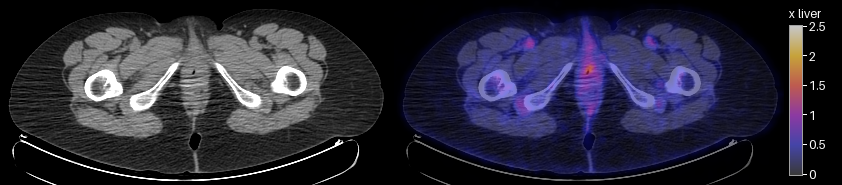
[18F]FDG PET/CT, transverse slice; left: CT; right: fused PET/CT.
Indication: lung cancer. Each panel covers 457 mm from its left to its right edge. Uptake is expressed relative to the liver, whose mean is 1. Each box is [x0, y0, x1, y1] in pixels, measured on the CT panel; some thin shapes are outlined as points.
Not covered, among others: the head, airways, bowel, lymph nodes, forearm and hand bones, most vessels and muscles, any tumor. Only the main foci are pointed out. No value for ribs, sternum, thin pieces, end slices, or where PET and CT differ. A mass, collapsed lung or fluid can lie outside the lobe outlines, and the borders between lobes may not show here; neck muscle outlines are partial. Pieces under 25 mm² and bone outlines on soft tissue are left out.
The slice passes through the pelvis.
[{"structure": "left gluteus maximus", "location": "[229, 99, 315, 133]", "uptake": "mean uptake 0.2 times the liver's"}, {"structure": "right gluteus maximus", "location": "[76, 107, 160, 136]", "uptake": "mean uptake 0.3 times the liver's"}, {"structure": "left inferior pubic (ischiopubic) ramus and ischium", "location": "outline 214,62 222,66 241,88 257,95 259,104 256,107 244,105", "uptake": "mean uptake 0.4 times the liver's"}, {"structure": "right inferior pubic (ischiopubic) ramus and ischium", "location": "outline 175,63 178,63 177,66 158,90 154,101 145,109 134,110 130,104 131,97 152,88", "uptake": "mean uptake 0.5 times the liver's"}, {"structure": "left femur", "location": "[271, 66, 306, 95]", "uptake": "mean uptake 0.5 times the liver's"}, {"structure": "right femur", "location": "[84, 69, 122, 101]", "uptake": "mean uptake 0.6 times the liver's"}]